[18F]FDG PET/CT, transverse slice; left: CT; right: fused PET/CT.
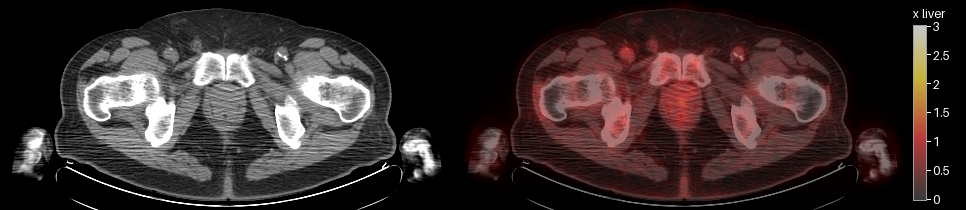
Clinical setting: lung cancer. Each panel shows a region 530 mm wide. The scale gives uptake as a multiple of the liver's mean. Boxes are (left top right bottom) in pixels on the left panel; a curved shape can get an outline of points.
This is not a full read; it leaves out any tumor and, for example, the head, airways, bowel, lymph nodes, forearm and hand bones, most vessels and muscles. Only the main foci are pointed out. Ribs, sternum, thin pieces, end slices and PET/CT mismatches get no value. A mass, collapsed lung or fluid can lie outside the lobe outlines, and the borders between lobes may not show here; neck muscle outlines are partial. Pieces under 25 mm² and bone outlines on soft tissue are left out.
Pelvic level.
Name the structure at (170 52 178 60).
Right femoral vein.
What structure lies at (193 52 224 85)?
Right pubic bone, mean uptake 0.8 times the liver's.
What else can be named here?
Right ischium: (145 101 174 147); mean uptake 0.7 times the liver's
Left femur: (300 74 369 122); mean uptake 0.2 times the liver's
Left ischium: (275 101 304 149); mean uptake 0.5 times the liver's
Right gluteus maximus: outline 92,125 128,130 155,150 192,159 208,171 208,176 205,179 196,179 140,162 99,141 91,131; mean uptake 0.3 times the liver's
Left gluteus maximus: (248 130 357 180); mean uptake 0.3 times the liver's
Left pubic bone: (226 54 253 86); mean uptake 0.8 times the liver's
Right iliopsoas: (127 48 158 66); mean uptake 0.4 times the liver's
Right femur: (83 71 160 120); mean uptake 0.3 times the liver's
Left iliopsoas: (294 51 328 71); mean uptake 0.4 times the liver's
Right femoral artery: (163 48 171 57)
Left femoral artery: (277 47 286 57)